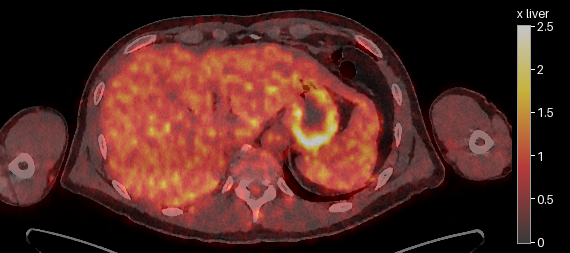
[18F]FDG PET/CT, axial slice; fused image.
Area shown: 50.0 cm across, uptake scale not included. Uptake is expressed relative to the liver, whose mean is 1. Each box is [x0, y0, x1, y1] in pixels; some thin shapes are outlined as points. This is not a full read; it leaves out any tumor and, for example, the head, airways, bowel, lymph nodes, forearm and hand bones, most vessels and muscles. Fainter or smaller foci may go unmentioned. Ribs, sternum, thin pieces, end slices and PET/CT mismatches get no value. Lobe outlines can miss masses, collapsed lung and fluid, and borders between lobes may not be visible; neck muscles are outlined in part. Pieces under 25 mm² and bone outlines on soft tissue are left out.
Level of the lung bases and upper abdomen.
The gallbladder is at [158, 71, 169, 87]. Liver, [101, 42, 340, 204], here 1.0 times the whole liver's mean. The left lower lobe is at outline 284,168 304,191 313,196 331,199 347,194 354,195 331,201 312,201 304,198 287,184. Spleen [296, 97, 380, 190]: mean uptake 1.0 times the liver's. The stomach is at [284, 68, 338, 162], mean uptake 1.2 times the liver's; in or next to it: peak over 2.5 x liver, where the scale ends. Aorta, [261, 128, 287, 150], mean uptake 0.9 times the liver's. Inferior vena cava: [221, 134, 241, 148]. Portal and splenic vein at [213, 100, 226, 118] and [190, 114, 203, 121] and [218, 86, 223, 93]. The left deep back muscles are at [261, 200, 327, 228], mean uptake 0.4 times the liver's. Right deep back muscles, [188, 198, 251, 228], mean uptake 0.4 times the liver's. The left humerus is at [470, 129, 493, 155], mean uptake 0.3 times the liver's. Right humerus, [7, 154, 34, 179], mean uptake 0.2 times the liver's. The vertebrae (parts of two levels) are at [232, 146, 277, 196] and [239, 194, 274, 222]. Right ribs: [124, 35, 154, 53] and [94, 83, 103, 103] and [98, 135, 105, 159] and [222, 176, 233, 191] and [112, 181, 130, 199] and [163, 208, 182, 214]. Left ribs at [355, 35, 382, 57] and [392, 84, 400, 103] and [395, 124, 400, 146] and [375, 167, 391, 190] and [276, 178, 293, 195] and [329, 202, 352, 211].